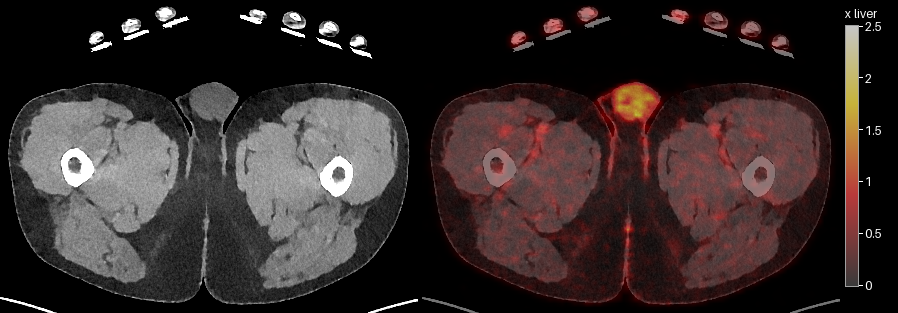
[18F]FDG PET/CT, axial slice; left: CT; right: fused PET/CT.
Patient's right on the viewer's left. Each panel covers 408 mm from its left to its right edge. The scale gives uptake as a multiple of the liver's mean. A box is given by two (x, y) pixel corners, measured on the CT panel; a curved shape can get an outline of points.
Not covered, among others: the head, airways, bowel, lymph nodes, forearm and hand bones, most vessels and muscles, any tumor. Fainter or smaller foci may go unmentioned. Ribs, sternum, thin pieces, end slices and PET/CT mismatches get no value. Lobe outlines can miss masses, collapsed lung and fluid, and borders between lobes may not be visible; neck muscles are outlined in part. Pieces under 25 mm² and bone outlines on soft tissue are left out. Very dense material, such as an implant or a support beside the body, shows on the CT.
Level of the upper thighs, below the pelvic bones.
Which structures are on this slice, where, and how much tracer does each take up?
Left gluteus maximus, (268, 207)-(352, 283), mean uptake 0.2 times the liver's. The right gluteus maximus is at (57, 202)-(139, 277), mean uptake 0.2 times the liver's. The left femur is at (320, 155)-(353, 196), mean uptake 0.2 times the liver's. Right femur (60, 146)-(95, 187): mean uptake 0.3 times the liver's.